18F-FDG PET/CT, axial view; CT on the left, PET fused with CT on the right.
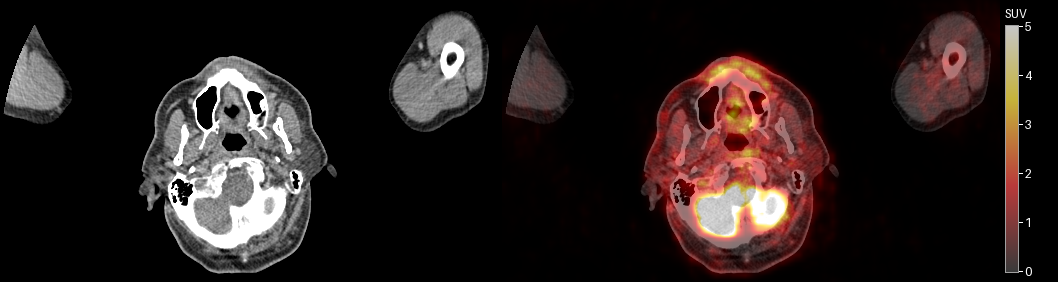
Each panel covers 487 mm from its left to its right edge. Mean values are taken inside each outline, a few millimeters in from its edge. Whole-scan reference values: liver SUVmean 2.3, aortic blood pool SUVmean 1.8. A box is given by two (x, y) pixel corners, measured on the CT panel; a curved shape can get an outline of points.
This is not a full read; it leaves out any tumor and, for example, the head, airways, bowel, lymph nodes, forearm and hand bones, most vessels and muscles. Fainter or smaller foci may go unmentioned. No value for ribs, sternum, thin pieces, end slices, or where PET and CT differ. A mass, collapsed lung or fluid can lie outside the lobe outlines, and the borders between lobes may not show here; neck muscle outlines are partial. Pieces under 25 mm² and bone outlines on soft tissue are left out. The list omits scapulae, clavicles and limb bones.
Level of the upper cervical spine.
Cervical vertebra: (231, 157)-(263, 169).
An area of increased uptake lies at the level of the upper neck, near the midline, behind the spine, covering (193, 183)-(284, 236); peak above SUV 5, the top of the scale. Focal uptake at the level of the upper neck, over 4 cm in front of the spine, at (211, 66)-(224, 75): peak SUV 3.9 in this picture. There is a focus of increased uptake at the level of the upper neck, over 4 cm in front of the spine (peak SUV 3.7 in this picture), at (243, 69)-(257, 77). A focus of increased uptake lies at the level of the upper neck, over 4 cm in front of the spine, near the midline, at (231, 101)-(237, 106); peak SUV 3.7 in this picture.